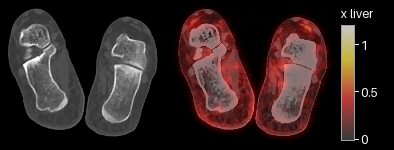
FDG PET/CT, transverse slice (bone window); left: CT; right: fused PET/CT.
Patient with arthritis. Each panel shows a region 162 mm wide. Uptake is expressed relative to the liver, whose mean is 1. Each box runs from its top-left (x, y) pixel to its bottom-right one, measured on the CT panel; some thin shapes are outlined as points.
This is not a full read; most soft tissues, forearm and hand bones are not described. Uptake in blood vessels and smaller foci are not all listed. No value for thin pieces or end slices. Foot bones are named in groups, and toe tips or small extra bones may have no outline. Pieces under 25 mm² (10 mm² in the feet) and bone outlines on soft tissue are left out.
The slice passes through the ankles or feet.
Outlined structures:
- Left tarsal bones: (101, 33) to (146, 123); about 0.1 x liver
- Right tarsal bones: (20, 24) to (67, 110); about 0.1 x liver